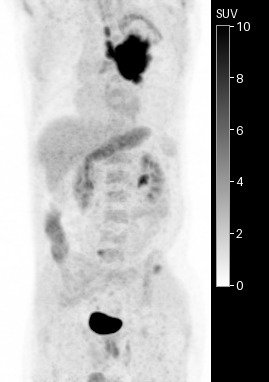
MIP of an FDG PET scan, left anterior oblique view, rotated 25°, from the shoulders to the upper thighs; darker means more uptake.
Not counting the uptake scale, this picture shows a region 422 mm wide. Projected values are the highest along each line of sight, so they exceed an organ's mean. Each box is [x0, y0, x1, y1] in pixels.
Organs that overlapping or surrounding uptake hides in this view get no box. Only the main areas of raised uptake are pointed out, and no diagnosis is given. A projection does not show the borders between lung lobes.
From top to bottom:
Liver: [32, 117, 161, 196]; projected value about SUV 2.7
Left kidney: [133, 154, 168, 208]; peak SUV 9.2 in this picture
Right kidney: [68, 159, 97, 213]; peak SUV 6.5 in this picture
Urinary bladder: [86, 309, 124, 339]; peak above SUV 10, the top of the scale
An area of increased uptake lies in the chest, left of the midline, covering [102, 11, 163, 85]; peak above SUV 10, the top of the scale. Focal uptake over the spine, at [96, 249, 105, 256]: peak SUV 6.2 in this picture. A focus of increased uptake lies in the region below the hip bones, near the midline, at [88, 372, 102, 381]; peak SUV 5.0 in this picture. A focus of increased uptake lies over the left hip bone, at [154, 264, 160, 273]; peak SUV 4.9 in this picture. A focus of increased uptake lies in the lower neck or upper chest, near the midline, at [96, 0, 104, 15]; peak SUV 3.7 in this picture.
Further increased uptake at [45, 216, 63, 244], [110, 341, 119, 357], [52, 249, 63, 261] and [104, 339, 110, 352] (brightest of these: peak SUV 5.4 in this picture) lies outside the named organs, though on this projection it may overlap them.